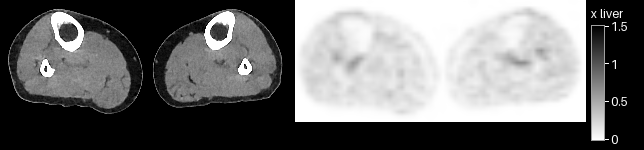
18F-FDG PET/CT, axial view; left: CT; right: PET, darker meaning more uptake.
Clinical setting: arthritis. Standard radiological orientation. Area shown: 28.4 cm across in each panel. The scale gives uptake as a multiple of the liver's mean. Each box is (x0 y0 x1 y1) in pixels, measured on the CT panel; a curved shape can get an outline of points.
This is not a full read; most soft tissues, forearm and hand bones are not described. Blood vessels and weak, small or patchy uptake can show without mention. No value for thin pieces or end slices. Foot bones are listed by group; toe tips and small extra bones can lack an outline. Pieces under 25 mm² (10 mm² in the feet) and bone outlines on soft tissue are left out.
Lower legs.
Left fibula at (239 58 252 74). Right fibula at (39 58 54 77). The left tibia is at (204 11 235 50), mean uptake 0.1 times the liver's. The right tibia is at (50 11 83 51), mean uptake 0.1 times the liver's.